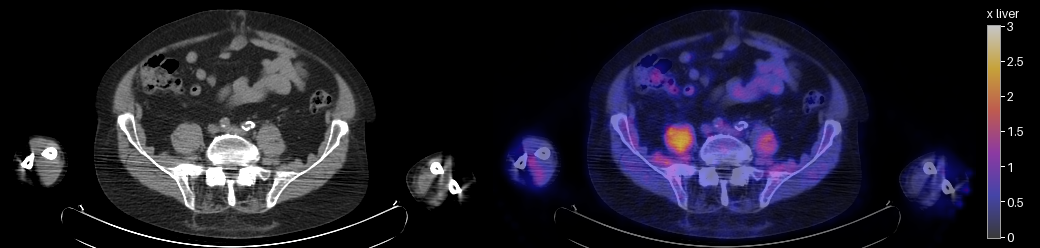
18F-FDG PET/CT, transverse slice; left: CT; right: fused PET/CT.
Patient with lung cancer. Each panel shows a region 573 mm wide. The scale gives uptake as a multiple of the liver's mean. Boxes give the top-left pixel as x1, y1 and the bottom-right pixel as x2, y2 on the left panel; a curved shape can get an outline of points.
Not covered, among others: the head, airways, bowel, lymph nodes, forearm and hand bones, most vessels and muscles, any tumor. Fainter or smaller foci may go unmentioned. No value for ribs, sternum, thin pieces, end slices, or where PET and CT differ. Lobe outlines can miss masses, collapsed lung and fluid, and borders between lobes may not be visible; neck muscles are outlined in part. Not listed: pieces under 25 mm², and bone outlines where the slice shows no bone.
Pelvic level.
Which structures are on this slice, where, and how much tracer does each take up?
| Structure | Location | Uptake |
|---|---|---|
| left common iliac artery | x1=241 y1=121 x2=254 y2=130 | - |
| right common iliac artery | x1=219 y1=117 x2=229 y2=127 | - |
| left common iliac vein | x1=223 y1=126 x2=245 y2=134 | - |
| right common iliac vein | x1=208 y1=125 x2=219 y2=133 | - |
| left deep back muscles | x1=237 y1=189 x2=264 y2=212 | mean uptake 0.4 times the liver's |
| right deep back muscles | x1=196 y1=184 x2=226 y2=212 | mean uptake 0.3 times the liver's |
| left gluteus medius | outline 343,139 346,140 344,161 331,177 310,192 289,200 280,199 289,185 318,167 | mean uptake 0.6 times the liver's |
| right gluteus medius | outline 120,134 147,164 175,183 180,193 179,198 150,188 127,170 118,153 117,140 | mean uptake 0.6 times the liver's |
| left psoas | x1=256 y1=126 x2=282 y2=160 | mean uptake 1.1 times the liver's |
| left iliacus | outline 327,129 325,146 313,161 294,170 282,168 283,165 296,160 304,160 313,153 | - |
| right psoas | x1=173 y1=124 x2=202 y2=156 | overlapped by the focus |
| right iliacus | x1=146 y1=148 x2=178 y2=164 | - |
| left ilium | outline 334,120 340,120 347,126 347,131 341,136 337,146 311,169 290,181 275,203 268,207 267,196 278,173 299,173 316,162 327,146 | mean uptake 0.7 times the liver's |
| right ilium | outline 127,113 132,115 138,141 149,155 165,167 182,165 187,185 193,194 192,209 185,204 177,182 130,142 118,122 119,116 | mean uptake 0.8 times the liver's |
| sacrum | x1=241 y1=166 x2=270 y2=179 and x1=183 y1=164 x2=204 y2=176 and x1=206 y1=168 x2=219 y2=175 and x1=230 y1=184 x2=232 y2=193 | - |
| vertebra | x1=207 y1=135 x2=256 y2=161 and x1=212 y1=175 x2=223 y2=184 and x1=238 y1=177 x2=248 y2=184 | mean uptake 0.7 times the liver's |
There is a focus of increased uptake in the right psoas (peak uptake 2.4 times the liver's mean), at x1=176 y1=130 x2=195 y2=150.